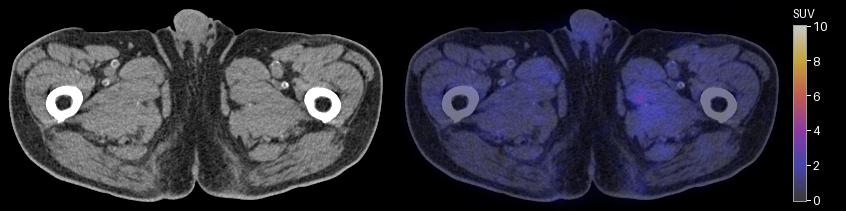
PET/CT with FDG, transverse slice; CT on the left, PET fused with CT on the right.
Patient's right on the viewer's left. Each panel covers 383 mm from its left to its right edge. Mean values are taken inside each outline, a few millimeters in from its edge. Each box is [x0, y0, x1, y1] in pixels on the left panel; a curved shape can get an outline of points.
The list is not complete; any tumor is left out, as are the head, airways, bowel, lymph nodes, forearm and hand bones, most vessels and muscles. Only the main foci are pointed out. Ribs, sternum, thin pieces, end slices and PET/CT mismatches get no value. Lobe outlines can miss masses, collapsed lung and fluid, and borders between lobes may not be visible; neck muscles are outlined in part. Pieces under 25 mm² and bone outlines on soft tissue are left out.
Upper thighs.
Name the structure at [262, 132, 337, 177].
Left gluteus maximus, SUVmean 0.7.
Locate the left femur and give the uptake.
At [305, 87, 340, 122]; SUVmean 0.6.
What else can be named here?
Right femur: [46, 86, 82, 121]; SUVmean 0.6
Right gluteus maximus: [50, 134, 146, 187]; SUVmean 0.6